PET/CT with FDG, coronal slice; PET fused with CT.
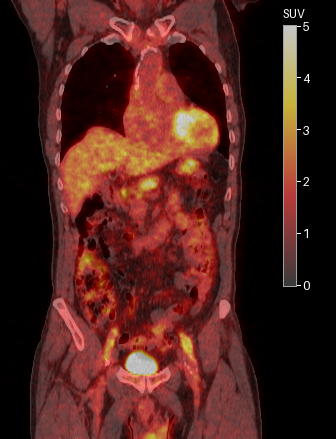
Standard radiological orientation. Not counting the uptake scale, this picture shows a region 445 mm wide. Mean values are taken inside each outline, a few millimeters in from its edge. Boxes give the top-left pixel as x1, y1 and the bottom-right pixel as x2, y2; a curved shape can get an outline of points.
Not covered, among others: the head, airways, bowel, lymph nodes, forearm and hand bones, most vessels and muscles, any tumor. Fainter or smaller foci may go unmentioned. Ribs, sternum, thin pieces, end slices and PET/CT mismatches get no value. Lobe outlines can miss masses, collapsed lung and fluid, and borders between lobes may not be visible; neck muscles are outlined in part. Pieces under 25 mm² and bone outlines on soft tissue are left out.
The plane lies in the middle of the trunk.
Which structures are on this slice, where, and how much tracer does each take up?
Urinary bladder, x1=124 y1=355 x2=157 y2=374, peak over SUV 5, where the scale ends. The gallbladder is at x1=98 y1=176 x2=107 y2=185. Liver outline 92,128 113,131 137,150 174,158 150,172 138,173 137,175 126,172 124,164 118,164 113,168 104,168 100,171 96,187 91,194 87,194 84,197 81,207 73,220 63,192 60,165 69,148 82,141 89,129: SUVmean about 2.6. Right lower lobe, x1=60 y1=118 x2=107 y2=158, SUVmean about 0.4, well below the liver. Right middle lobe, x1=61 y1=96 x2=128 y2=134, SUVmean about 0.4, well below the liver. Left upper lobe, x1=169 y1=41 x2=228 y2=157, SUVmean about 0.4, well below the liver. Right upper lobe, x1=62 y1=43 x2=133 y2=100, SUVmean about 0.4, well below the liver. Pancreas x1=129 y1=195 x2=145 y2=222 and x1=167 y1=189 x2=182 y2=211: SUVmean about 1.9, below the liver. Stomach x1=176 y1=158 x2=198 y2=175 and x1=139 y1=174 x2=157 y2=188: SUVmean about 3.3, above the liver. Myocardium, outline 182,107 197,107 213,116 218,128 218,140 211,151 206,153 184,153 179,151 165,136 163,128 175,128 182,142 191,148 206,148 212,143 214,138 212,122 203,113 190,113 178,123 175,121 172,113, SUVmean about 2.7, similar to the liver. Right atrium x1=122 y1=103 x2=157 y2=147: SUVmean about 1.9, below the liver. Left ventricle, x1=163 y1=114 x2=213 y2=147, SUVmean about 3.2, above the liver. Right ventricle, x1=148 y1=129 x2=178 y2=153, SUVmean about 2.0, below the liver. Aorta x1=136 y1=49 x2=165 y2=123: SUVmean about 1.7, below the liver. Left external iliac or femoral artery x1=180 y1=332 x2=196 y2=374: SUVmean about 2.6, similar to the liver. Right external iliac or femoral artery at x1=105 y1=334 x2=114 y2=363. Left external iliac or femoral vein: outline 177,349 182,349 183,351 183,363 190,370 190,374 192,375 190,378 186,376 184,368 182,367 181,362 177,357. Right external iliac or femoral vein, x1=108 y1=347 x2=117 y2=363, SUVmean about 1.4, below the liver. Portal and splenic vein at x1=116 y1=165 x2=122 y2=172 and x1=165 y1=204 x2=168 y2=209 and x1=144 y1=203 x2=147 y2=205. Pulmonary artery, x1=156 y1=73 x2=182 y2=106, SUVmean about 1.8, below the liver. The right gluteus medius is at x1=45 y1=338 x2=50 y2=346. Right gluteus minimus x1=57 y1=315 x2=67 y2=346: SUVmean about 0.9. The left iliopsoas is at x1=197 y1=308 x2=220 y2=370, SUVmean about 1.1. Right iliopsoas, x1=71 y1=315 x2=103 y2=389, SUVmean about 1.1. The left pubic bone is at x1=146 y1=368 x2=170 y2=391, SUVmean about 1.8. Left ilium, x1=219 y1=300 x2=229 y2=318, SUVmean about 1.4. Right ilium outline 55,298 62,298 68,314 77,326 83,340 82,350 77,348 71,335 71,330 59,311 52,305: SUVmean about 1.5. Right pubic bone x1=116 y1=368 x2=143 y2=393: SUVmean about 2.0. Left clavicle, x1=155 y1=15 x2=173 y2=37, SUVmean about 1.5. Right clavicle, x1=110 y1=17 x2=133 y2=40, SUVmean about 1.3. Sternum at x1=147 y1=30 x2=154 y2=35. The right ribs are at x1=101 y1=34 x2=115 y2=44 and x1=81 y1=47 x2=86 y2=55 and x1=65 y1=66 x2=70 y2=74 and x1=59 y1=84 x2=63 y2=95 and x1=57 y1=109 x2=60 y2=119 and x1=57 y1=131 x2=60 y2=142 and x1=55 y1=154 x2=59 y2=164 and x1=57 y1=178 x2=61 y2=188 and x1=60 y1=203 x2=66 y2=211. The left ribs are at x1=174 y1=32 x2=184 y2=42 and x1=199 y1=45 x2=204 y2=53 and x1=215 y1=64 x2=220 y2=72 and x1=223 y1=84 x2=227 y2=95 and x1=226 y1=111 x2=230 y2=121 and x1=229 y1=131 x2=234 y2=142 and x1=229 y1=156 x2=233 y2=168 and x1=226 y1=188 x2=230 y2=198.